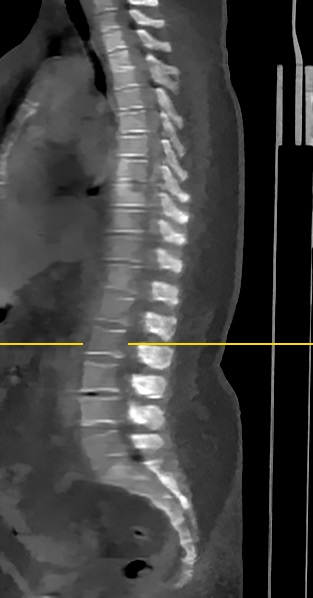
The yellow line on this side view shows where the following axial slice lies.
The line crosses the L2 vertebral body.
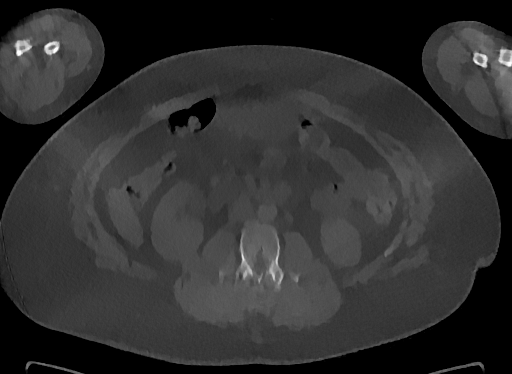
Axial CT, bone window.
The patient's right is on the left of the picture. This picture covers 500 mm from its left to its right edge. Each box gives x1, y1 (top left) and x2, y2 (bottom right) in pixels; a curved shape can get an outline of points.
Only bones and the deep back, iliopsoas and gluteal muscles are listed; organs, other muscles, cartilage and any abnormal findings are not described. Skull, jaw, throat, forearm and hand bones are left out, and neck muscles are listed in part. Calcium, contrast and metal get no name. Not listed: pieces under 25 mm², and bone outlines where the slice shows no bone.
L2 vertebra at x1=236 y1=223 x2=283 y2=286 and x1=290 y1=272 x2=298 y2=282 and x1=219 y1=269 x2=229 y2=277. The left 11th rib is at x1=385 y1=247 x2=391 y2=255. The left deep back muscles are at x1=264 y1=278 x2=336 y2=325. Right deep back muscles at x1=180 y1=281 x2=253 y2=321. Left psoas at x1=283 y1=232 x2=310 y2=269. The right psoas is at x1=203 y1=230 x2=234 y2=269.